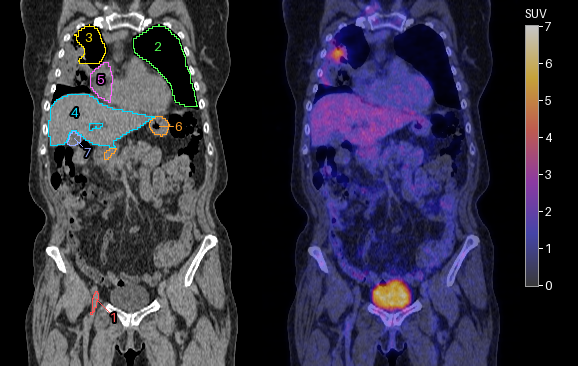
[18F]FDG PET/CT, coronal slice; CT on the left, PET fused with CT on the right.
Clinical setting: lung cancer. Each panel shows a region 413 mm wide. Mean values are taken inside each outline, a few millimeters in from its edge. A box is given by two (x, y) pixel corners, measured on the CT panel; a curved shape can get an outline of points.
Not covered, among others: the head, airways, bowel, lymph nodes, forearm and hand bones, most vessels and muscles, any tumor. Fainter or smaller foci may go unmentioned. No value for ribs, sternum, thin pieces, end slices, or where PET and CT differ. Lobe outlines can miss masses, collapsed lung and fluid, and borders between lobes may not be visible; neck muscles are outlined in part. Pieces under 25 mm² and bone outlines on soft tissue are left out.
The plane lies in the front part of the trunk.
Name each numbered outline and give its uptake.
1: right external iliac or femoral vein
2: left upper lobe, SUVmean 0.3, well below the liver
3: right upper lobe, SUVmean 0.8, well below the liver
4: liver, SUVmean 2.4
5: right atrium, SUVmean 1.3, below the liver
6: stomach, SUVmean 1.8, below the liver
7: gallbladder, SUVmean 1.1, below the liver
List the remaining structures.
Urinary bladder: (110, 285)-(148, 311); peak SUV 6.7 in this picture
Right lower lobe: (52, 84)-(88, 100)
Right middle lobe: outline (80, 64) (97, 65) (86, 69) (86, 78) (83, 85) (70, 85) (65, 69) (70, 79) (79, 79) (83, 72)
Pancreas: outline (139, 141) (148, 143) (149, 149) (140, 159) (130, 157) (122, 163) (122, 166) (116, 166) (115, 177) (111, 179) (111, 175) (106, 170) (109, 158) (112, 154) (119, 154) (127, 146) (137, 145); SUVmean 1.5, below the liver
Myocardium: (133, 73)-(171, 112); SUVmean 1.7, below the liver
Left ventricle: (142, 79)-(166, 108); SUVmean 1.6, below the liver
Right ventricle: (111, 60)-(147, 110); SUVmean 1.4, below the liver
Aorta: (113, 58)-(117, 61)
Left external iliac or femoral artery: (160, 282)-(165, 286)
Right external iliac or femoral artery: (90, 285)-(96, 292)
Left external iliac or femoral vein: (158, 285)-(164, 296)
Pulmonary artery: (132, 58)-(140, 61)
Left gluteus medius: (205, 250)-(220, 288); SUVmean 0.7
Left gluteus minimus: (196, 257)-(209, 294); SUVmean 0.7
Right gluteus minimus: (50, 263)-(55, 271)
Left iliopsoas: outline (197, 248) (199, 248) (198, 252) (188, 269) (185, 270) (183, 278) (185, 296) (189, 300) (195, 300) (197, 304) (194, 318) (188, 324) (172, 303) (166, 288) (166, 280) (190, 258); SUVmean 0.8
Right iliopsoas: (64, 267)-(89, 320); SUVmean 0.7
Left ilium: outline (205, 235) (215, 236) (216, 241) (212, 247) (209, 247) (203, 253) (192, 274) (192, 281) (185, 286) (186, 272) (197, 256); SUVmean 1.2
Left pubic bone: outline (154, 300) (157, 300) (159, 307) (155, 311) (144, 314) (141, 320) (138, 321) (137, 326) (132, 326) (132, 313) (145, 308); SUVmean 1.8
Right ilium: (46, 246)-(65, 271); SUVmean 1.5
Right pubic bone: (106, 304)-(129, 326); SUVmean 1.9
Sternum: (106, 13)-(143, 31)
Right ribs: (94, 17)-(106, 27) and (76, 24)-(83, 27) and (64, 34)-(69, 40) and (59, 51)-(63, 57) and (55, 69)-(59, 76) and (50, 84)-(55, 93) and (43, 101)-(49, 110) and (43, 124)-(47, 132) and (40, 145)-(45, 153)
Left ribs: (143, 17)-(150, 25) and (164, 23)-(170, 27) and (177, 32)-(183, 38) and (184, 47)-(188, 55) and (189, 66)-(193, 74) and (194, 83)-(198, 89) and (199, 99)-(204, 108) and (204, 122)-(207, 130) and (207, 143)-(212, 153)
There is a focus of increased uptake in the chest, right of the midline, next to the right upper lobe (peak SUV 5.2 in this picture), at (68, 47)-(80, 61).